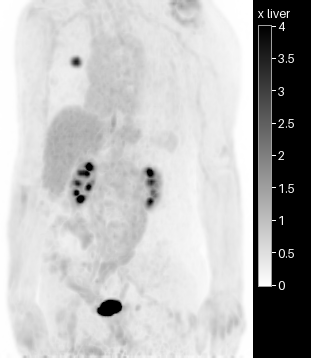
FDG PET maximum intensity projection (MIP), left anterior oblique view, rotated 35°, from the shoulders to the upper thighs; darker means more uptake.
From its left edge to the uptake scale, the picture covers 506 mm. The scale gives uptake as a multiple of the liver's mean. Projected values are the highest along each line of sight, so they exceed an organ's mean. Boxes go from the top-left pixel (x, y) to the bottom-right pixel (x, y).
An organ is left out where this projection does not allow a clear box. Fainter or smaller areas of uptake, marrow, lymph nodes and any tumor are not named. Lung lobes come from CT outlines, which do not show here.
Visible uptake, head to foot:
Liver: (37, 105) to (119, 198); projected value about 1.1 x the liver's mean
Right kidney: (66, 157) to (99, 210); peak above 4 times the liver's mean, the top of the scale
Left kidney: (134, 167) to (163, 215); peak above 4 times the liver's mean, the top of the scale
Urinary bladder: (91, 297) to (125, 318); peak above 4 times the liver's mean, the top of the scale
A focus of increased uptake lies in the right lung field, in or next to the right upper lobe, at (71, 58) to (80, 67); peak uptake 3.6 times the liver's mean.